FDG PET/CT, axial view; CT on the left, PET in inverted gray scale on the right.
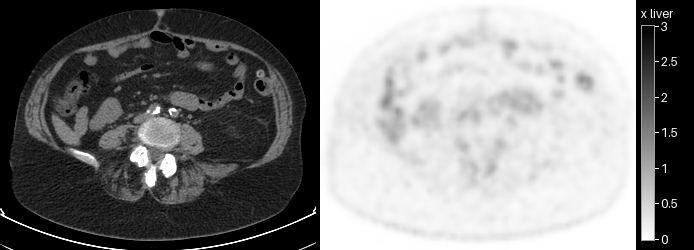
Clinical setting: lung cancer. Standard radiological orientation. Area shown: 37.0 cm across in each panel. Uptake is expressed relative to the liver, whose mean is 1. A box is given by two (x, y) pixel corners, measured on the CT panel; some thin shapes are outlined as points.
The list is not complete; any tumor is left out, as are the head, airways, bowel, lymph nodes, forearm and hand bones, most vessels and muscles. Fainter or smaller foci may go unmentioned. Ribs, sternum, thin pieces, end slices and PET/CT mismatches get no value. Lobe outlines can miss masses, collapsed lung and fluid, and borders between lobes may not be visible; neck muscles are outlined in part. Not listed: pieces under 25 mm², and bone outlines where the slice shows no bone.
Lower abdomen, at the iliac crests.
| Structure | Location | Uptake |
|---|---|---|
| liver | (52, 115)-(78, 143) | here 0.7 times the whole liver's mean |
| left common iliac artery | (169, 108)-(178, 117) | - |
| right common iliac artery | (147, 103)-(159, 113) | - |
| right iliac vein | (134, 114)-(146, 122) | - |
| left deep back muscles | (158, 170)-(204, 203) | mean uptake 0.3 times the liver's |
| right deep back muscles | (100, 162)-(143, 200) | mean uptake 0.2 times the liver's |
| left psoas | (182, 126)-(201, 153) | mean uptake 0.3 times the liver's |
| right psoas | (100, 125)-(129, 149) | mean uptake 0.3 times the liver's |
| right ilium | (73, 150)-(95, 163) | - |
| vertebrae (parts of two levels) | (145, 119)-(172, 126) and (130, 146)-(145, 160) and (137, 154)-(146, 166) and (165, 154)-(175, 172) and (160, 160)-(171, 176) and (146, 167)-(155, 185) | - |